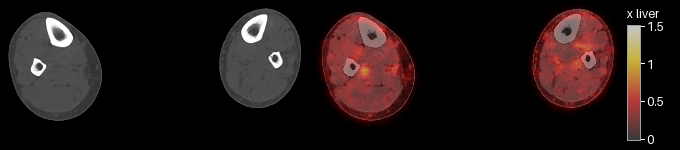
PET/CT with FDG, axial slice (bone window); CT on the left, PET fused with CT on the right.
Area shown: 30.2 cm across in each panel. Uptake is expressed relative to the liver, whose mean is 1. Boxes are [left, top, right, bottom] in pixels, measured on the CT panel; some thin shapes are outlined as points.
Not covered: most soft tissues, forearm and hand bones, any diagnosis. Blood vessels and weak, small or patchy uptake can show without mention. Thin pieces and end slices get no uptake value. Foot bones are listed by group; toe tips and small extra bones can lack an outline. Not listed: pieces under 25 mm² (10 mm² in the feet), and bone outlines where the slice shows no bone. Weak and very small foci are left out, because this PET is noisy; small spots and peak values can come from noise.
The slice passes through the lower legs.
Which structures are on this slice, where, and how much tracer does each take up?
Left fibula at [270, 51, 282, 69]. The right fibula is at [30, 58, 46, 77]. Left tibia, [242, 13, 269, 44], mean uptake 0.1 times the liver's. Right tibia, [45, 16, 72, 47], mean uptake 0.1 times the liver's.